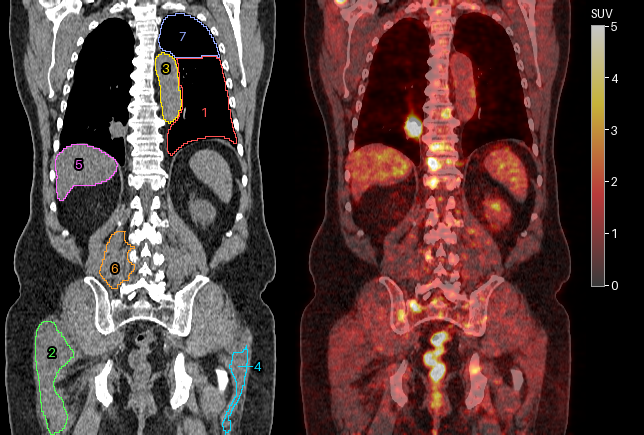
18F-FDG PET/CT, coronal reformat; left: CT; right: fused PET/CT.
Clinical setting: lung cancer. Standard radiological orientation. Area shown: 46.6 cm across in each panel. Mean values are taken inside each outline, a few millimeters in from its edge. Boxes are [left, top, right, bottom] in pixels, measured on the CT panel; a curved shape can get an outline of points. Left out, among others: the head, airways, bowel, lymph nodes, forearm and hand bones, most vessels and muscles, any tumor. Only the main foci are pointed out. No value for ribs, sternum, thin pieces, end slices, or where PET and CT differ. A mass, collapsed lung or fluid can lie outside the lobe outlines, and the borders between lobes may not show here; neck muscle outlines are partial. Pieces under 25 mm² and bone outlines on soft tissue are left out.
The plane lies in the back part of the trunk.
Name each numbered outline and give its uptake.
1: lower lobe of the left lung, mean SUV 0.5
2: right gluteus maximus, mean SUV 0.9
3: aorta, mean SUV 1.5
4: left gluteus maximus, mean SUV 1.2
5: liver, mean SUV 2.1
6: right paraspinal muscles, mean SUV 1.0
7: upper lobe of the left lung, mean SUV 0.5
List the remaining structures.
Left kidney: [188, 199, 214, 224]; mean SUV 2.2
Lower lobe of the right lung: [59, 66, 132, 164]; mean SUV 0.5
Upper lobe of the right lung: [74, 19, 134, 78]; mean SUV 0.6
Spleen: [188, 148, 232, 201]; mean SUV 2.0
Left paraspinal muscles: [155, 242, 191, 278]; mean SUV 1.0
Left gluteus medius: [194, 283, 245, 359]; mean SUV 1.1
Right gluteus medius: [62, 277, 93, 335]; mean SUV 1.1
Left iliac bone: [173, 276, 209, 336]; mean SUV 1.4
Left pelvic bone: [170, 352, 191, 408]; mean SUV 1.3
Right iliac bone: [84, 276, 111, 335]; mean SUV 1.6
Right pelvic bone: [94, 360, 112, 406]; mean SUV 1.1
Sacrum: [110, 291, 178, 333] and [128, 292, 134, 299]; mean SUV 1.6 outside the focus
Right clavicle: [87, 0, 92, 3]
Left femur: [217, 369, 227, 391]
Right humerus: [38, 0, 60, 8]
Left scapula: outline 222,0 239,0 238,21 244,85 241,83 242,69 234,30; mean SUV 1.2
Right scapula: outline 61,0 80,0 80,8 78,9 78,12 68,12 67,14 66,14 65,16 63,17 62,20 61,20 58,24 58,27 56,30 56,33 55,34 55,38 54,39 54,46 53,47 53,65 51,67 48,73 48,80 50,84 50,87 52,90 52,95 51,96 49,96 49,84 48,83 48,71 49,70 49,67 51,65 51,51 52,50 52,37 53,36 53,34 52,33 52,26 53,24 52,22 50,20 49,20 48,17 46,16 45,9 50,9 51,7 53,7 54,6 57,6 58,4 60,3; mean SUV 1.1
Vertebrae (parts of 18 levels): [127, 0, 134, 3] and [142, 2, 148, 6] and [121, 2, 155, 20] and [137, 22, 156, 35] and [137, 36, 155, 50] and [135, 49, 153, 61] and [132, 60, 152, 76] and [130, 75, 152, 91] and [129, 88, 155, 106] and [128, 107, 162, 121] and [128, 122, 162, 136] and [127, 137, 162, 156] and [132, 157, 166, 173] and [133, 176, 160, 190] and [131, 195, 139, 209] and [153, 197, 158, 207] and [138, 212, 141, 222] and [130, 212, 137, 226] and [135, 212, 166, 243] and [118, 221, 120, 224] and [128, 232, 134, 243] and [156, 232, 161, 243] and [140, 244, 150, 256] and [133, 249, 136, 261] and [130, 251, 133, 261] and [153, 253, 158, 263] and [159, 255, 162, 263] and [138, 262, 150, 275] and [155, 270, 160, 280] and [161, 272, 162, 278] and outline 141,277 148,285 151,283 153,285 154,283 155,285 161,284 156,291 149,290 146,286 137,286 133,290 127,293 126,291 125,293 123,283 124,285 134,285; mean SUV 1.8 away from the foci
Right ribs: [109, 4, 122, 12] and [129, 21, 134, 25] and [88, 22, 96, 29] and [76, 37, 82, 46] and [71, 52, 76, 61] and [67, 69, 72, 80] and [63, 86, 69, 95] and [60, 101, 65, 111] and [57, 118, 61, 128] and [53, 141, 58, 151] and [49, 171, 53, 181] and [128, 174, 131, 185] and [50, 202, 55, 211] and [62, 231, 66, 235]
Left ribs: [163, 4, 184, 10] and [198, 15, 205, 20] and [157, 17, 159, 21] and [210, 28, 217, 35] and [219, 43, 224, 53] and [222, 60, 228, 70] and [226, 79, 231, 87] and [229, 97, 234, 108] and [233, 120, 238, 130] and [238, 144, 242, 155] and [243, 176, 246, 185] and [162, 178, 164, 185] and [237, 214, 242, 220] and [228, 232, 230, 235]
There is a focus of increased uptake in the spine (peak above the display maximum of SUV 5), at [132, 157, 144, 170]. There is a focus of increased uptake in the right lung field, in or next to the lower lobe of the right lung (peak above the display maximum of SUV 5), at [109, 114, 126, 138]. There is a focus of increased uptake in the sacrum (peak above the display maximum of SUV 5), at [115, 302, 124, 310]. Focal uptake in the right humerus, at [42, 0, 48, 1]: peak above the display maximum of SUV 5. A focus of increased uptake lies in the spine, at [135, 178, 141, 185]; peak above the display maximum of SUV 5. A focus of increased uptake lies in the spine, at [137, 144, 144, 149]; peak above the display maximum of SUV 5.
Further areas of uptake in the abdomen or pelvis: [129, 352, 148, 381], [137, 332, 150, 346] and [138, 349, 145, 355]; brightest of these: peak above the display maximum of SUV 5.